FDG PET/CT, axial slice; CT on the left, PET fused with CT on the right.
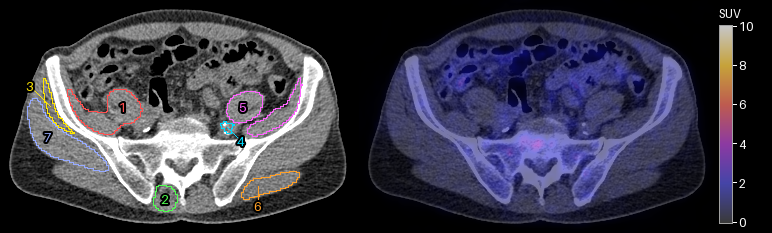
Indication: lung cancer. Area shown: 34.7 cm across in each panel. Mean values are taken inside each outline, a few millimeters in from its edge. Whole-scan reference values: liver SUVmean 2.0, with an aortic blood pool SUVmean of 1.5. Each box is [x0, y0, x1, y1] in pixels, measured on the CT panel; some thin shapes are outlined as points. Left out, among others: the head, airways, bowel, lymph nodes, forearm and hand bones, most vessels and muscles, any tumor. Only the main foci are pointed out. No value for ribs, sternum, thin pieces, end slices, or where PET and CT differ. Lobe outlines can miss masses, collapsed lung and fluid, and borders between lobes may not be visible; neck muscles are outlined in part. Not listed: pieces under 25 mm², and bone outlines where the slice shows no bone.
Pelvis.
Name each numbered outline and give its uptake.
1: right iliopsoas, SUVmean 0.8
2: right deep back muscles, SUVmean 0.7
3: right gluteus minimus
4: left iliac artery
5: left iliopsoas, SUVmean 0.9
6: left gluteus maximus, SUVmean 0.6
7: right gluteus medius, SUVmean 0.7
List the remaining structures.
Right iliac artery: [141, 103, 148, 111]
Left iliac vein: [192, 112, 211, 127] and [232, 124, 237, 133]
Right iliac vein: [136, 112, 148, 123]
Left deep back muscles: [189, 181, 212, 211]; SUVmean 0.7
Right gluteus maximus: [52, 163, 128, 202]; SUVmean 0.6
Left gluteus medius: outline 324,94 331,101 332,116 320,147 296,164 253,173 258,158 273,143 309,122; SUVmean 0.7
Left ilium: outline 306,55 314,58 322,69 311,110 294,127 267,143 252,161 231,200 216,205 213,186 224,169 243,151 246,140 272,134 297,111; SUVmean 1.5
Right ilium: outline 53,55 58,57 58,73 78,120 99,135 117,138 120,153 151,183 152,194 146,204 127,190 98,146 70,127 59,114 46,65; SUVmean 1.5
Sacrum: [120, 129, 243, 197]; SUVmean 1.9